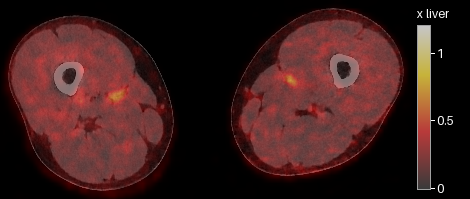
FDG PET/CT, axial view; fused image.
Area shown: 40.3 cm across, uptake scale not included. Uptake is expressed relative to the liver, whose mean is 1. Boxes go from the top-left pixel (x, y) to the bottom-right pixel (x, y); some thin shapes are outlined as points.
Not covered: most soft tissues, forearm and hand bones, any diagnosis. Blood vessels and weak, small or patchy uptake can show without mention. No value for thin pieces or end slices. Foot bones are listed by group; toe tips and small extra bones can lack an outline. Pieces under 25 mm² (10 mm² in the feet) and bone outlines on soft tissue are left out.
Thighs.
The left femur is at (330, 53) to (360, 88), mean uptake 0.1 times the liver's. The right femur is at (54, 61) to (83, 95), mean uptake 0.1 times the liver's.